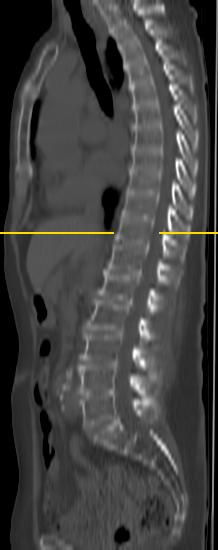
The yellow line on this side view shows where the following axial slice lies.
The line runs through the body of T11.
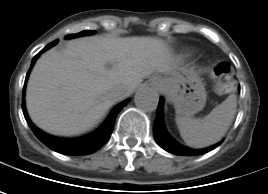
Axial CT, soft-tissue window.
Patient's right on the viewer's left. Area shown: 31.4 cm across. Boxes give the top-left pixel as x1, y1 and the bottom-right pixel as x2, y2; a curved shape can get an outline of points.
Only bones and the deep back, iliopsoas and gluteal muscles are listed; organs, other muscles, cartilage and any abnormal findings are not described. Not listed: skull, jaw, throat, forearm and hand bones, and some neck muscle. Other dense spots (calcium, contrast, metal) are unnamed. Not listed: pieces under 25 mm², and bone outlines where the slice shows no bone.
The part of T10 is at x1=126 y1=152 x2=134 y2=170. T11 vertebra at x1=111 y1=108 x2=153 y2=157. The left 7th rib is at x1=229 y1=54 x2=239 y2=67. The left 8th rib is at x1=240 y1=82 x2=244 y2=96. The left 9th rib is at x1=234 y1=112 x2=242 y2=127. Left 10th rib: x1=196 y1=147 x2=219 y2=161. Left 11th rib at x1=147 y1=137 x2=173 y2=156. The right 7th rib is at x1=30 y1=44 x2=43 y2=55. Right 8th rib: x1=19 y1=73 x2=24 y2=87. The right 9th rib is at x1=19 y1=109 x2=25 y2=127. The right 10th rib is at x1=52 y1=151 x2=69 y2=160. The right 11th rib is at x1=108 y1=135 x2=116 y2=148. The left deep back muscles are at x1=134 y1=156 x2=178 y2=172. Right deep back muscles at x1=86 y1=153 x2=125 y2=168.